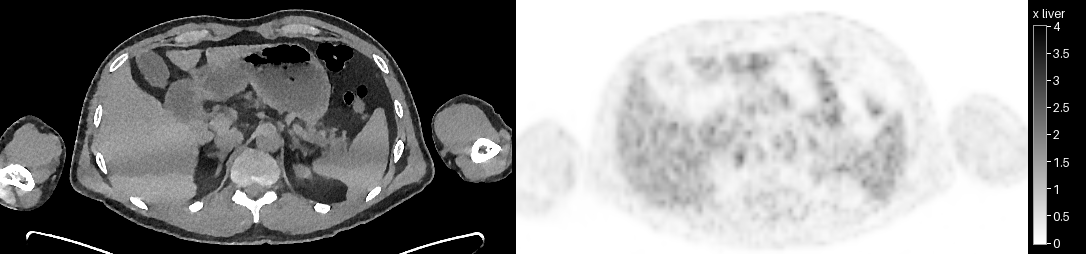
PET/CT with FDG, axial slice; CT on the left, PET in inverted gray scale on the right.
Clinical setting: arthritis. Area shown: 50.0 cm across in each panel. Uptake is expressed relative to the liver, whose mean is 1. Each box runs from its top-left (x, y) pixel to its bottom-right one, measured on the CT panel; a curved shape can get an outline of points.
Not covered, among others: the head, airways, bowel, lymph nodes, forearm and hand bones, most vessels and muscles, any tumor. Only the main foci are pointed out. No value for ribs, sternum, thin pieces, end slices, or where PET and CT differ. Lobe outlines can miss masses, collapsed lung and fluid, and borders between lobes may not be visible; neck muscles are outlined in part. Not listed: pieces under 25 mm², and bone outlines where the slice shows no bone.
The slice passes through the abdomen.
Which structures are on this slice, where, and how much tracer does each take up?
Anatomy and uptake:
- Left adrenal gland: (290, 131) to (304, 148)
- Right adrenal gland: (209, 149) to (228, 174)
- Gallbladder: (138, 51) to (166, 84); mean uptake 0.5 times the liver's
- Left kidney: (293, 162) to (318, 179)
- Liver: (101, 63) to (195, 201) and (206, 45) to (260, 62) and (169, 48) to (200, 67); mean uptake on this slice 1.0 times the whole liver's mean
- Pancreas: (312, 129) to (346, 151) and (233, 97) to (263, 107)
- Spleen: (316, 109) to (389, 196); mean uptake 1.1 times the liver's
- Stomach: (189, 42) to (329, 121); mean uptake 0.6 times the liver's; in or next to it: peak uptake 2.2 times the liver's mean
- Aorta: (256, 123) to (281, 151); mean uptake 0.8 times the liver's
- Inferior vena cava: (215, 128) to (241, 150); mean uptake 0.8 times the liver's
- Portal and splenic vein: (212, 116) to (229, 128) and (299, 129) to (314, 141)
- Left deep back muscles: (261, 200) to (331, 230); mean uptake 0.4 times the liver's
- Right deep back muscles: (183, 198) to (250, 231); mean uptake 0.4 times the liver's
- Left humerus: (471, 139) to (501, 162); mean uptake 0.3 times the liver's
- Right humerus: (0, 165) to (34, 191); mean uptake 0.2 times the liver's
- Vertebrae (parts of two levels): (232, 149) to (260, 173) and (241, 180) to (248, 184) and (232, 189) to (244, 199) and (264, 191) to (275, 198) and outline (264, 197) (265, 199) (275, 199) (261, 206) (258, 211) (257, 222) (253, 221) (252, 211) (246, 205) (233, 202) (233, 200) (246, 199) (255, 203)
- Right ribs: (111, 54) to (126, 71) and (94, 106) to (100, 126) and (97, 154) to (106, 173) and (131, 198) to (146, 208) and (189, 202) to (203, 211)
- Left ribs: (374, 55) to (387, 73) and (395, 100) to (402, 117) and (394, 141) to (404, 162) and (366, 187) to (380, 200) and (313, 203) to (329, 213)